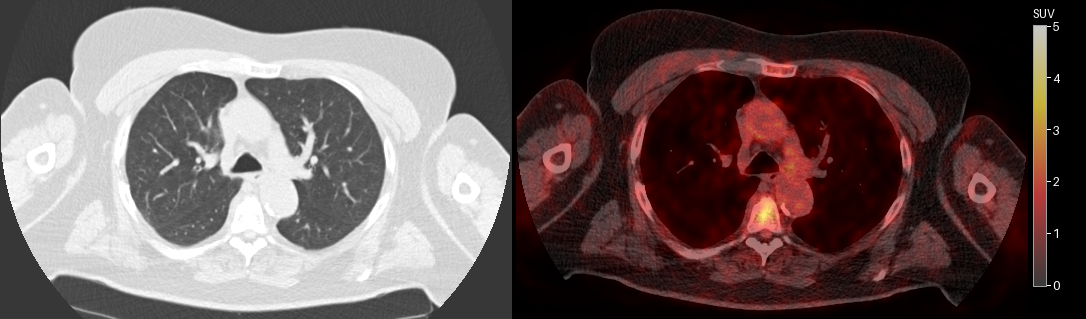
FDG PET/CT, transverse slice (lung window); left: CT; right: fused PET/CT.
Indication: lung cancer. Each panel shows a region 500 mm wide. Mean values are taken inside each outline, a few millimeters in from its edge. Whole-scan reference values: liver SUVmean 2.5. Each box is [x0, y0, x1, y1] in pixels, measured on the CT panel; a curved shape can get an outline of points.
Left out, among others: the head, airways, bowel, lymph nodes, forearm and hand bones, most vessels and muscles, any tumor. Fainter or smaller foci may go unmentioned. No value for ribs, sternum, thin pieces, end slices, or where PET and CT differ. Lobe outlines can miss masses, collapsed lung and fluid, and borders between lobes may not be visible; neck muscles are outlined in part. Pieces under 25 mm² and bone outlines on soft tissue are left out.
Chest.
On this slice:
Left lower lobe: [277, 198, 357, 250]; SUVmean 0.5, well below the liver
Right lower lobe: outline 237,178 242,181 228,205 227,218 219,230 207,238 191,245 178,245 167,241 155,230 225,191; SUVmean 0.6, well below the liver
Left upper lobe: [244, 77, 385, 224]; SUVmean 0.5, well below the liver
Right upper lobe: [126, 71, 237, 228]; SUVmean 0.5, well below the liver
Aorta: [231, 100, 271, 141] and [260, 175, 297, 216]; SUVmean 1.6, below the liver
Pulmonary artery: [269, 135, 293, 170]
Left deep back muscles: [254, 249, 294, 274]; SUVmean 0.7
Right deep back muscles: [204, 249, 242, 273]; SUVmean 0.9
Left humerus: [452, 173, 479, 202]; SUVmean 0.8
Right humerus: [27, 143, 54, 172]; SUVmean 1.0
Left scapula: [360, 271, 368, 278]
Sternum: [243, 60, 280, 76]
Vertebra: [232, 197, 263, 231] and outline 232,239 236,239 244,245 250,244 252,246 262,240 265,245 258,248 251,255 248,262 246,255 230,243; SUVmean 2.6
Right ribs: [183, 63, 197, 70] and [115, 118, 130, 164] and [120, 183, 137, 221] and [222, 231, 231, 240] and outline 219,241 198,254 191,254 183,258 172,258 161,251 157,245 175,251 191,251
Left ribs: [334, 77, 362, 99] and [385, 138, 394, 173] and [363, 195, 387, 230] and [265, 230, 274, 241]